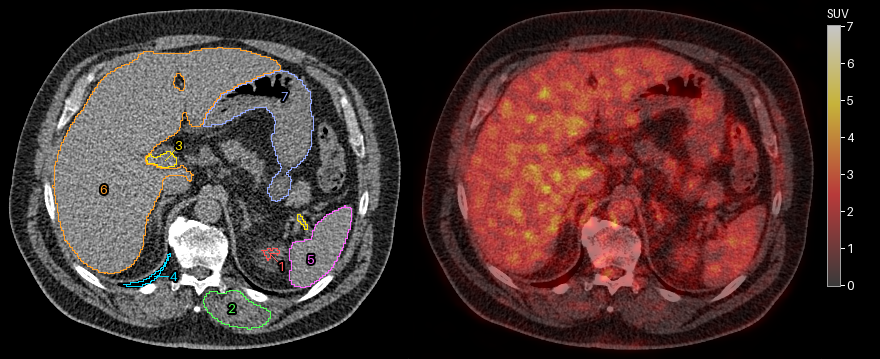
FDG PET/CT, axial view; CT on the left, PET fused with CT on the right.
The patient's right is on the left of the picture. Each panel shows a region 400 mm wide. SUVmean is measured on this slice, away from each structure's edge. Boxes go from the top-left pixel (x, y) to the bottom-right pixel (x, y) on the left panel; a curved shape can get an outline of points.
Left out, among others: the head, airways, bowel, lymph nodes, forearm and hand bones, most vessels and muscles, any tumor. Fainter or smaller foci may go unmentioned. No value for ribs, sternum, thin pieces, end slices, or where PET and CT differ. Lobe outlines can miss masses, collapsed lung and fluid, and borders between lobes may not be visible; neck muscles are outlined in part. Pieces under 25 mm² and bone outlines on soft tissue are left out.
Abdomen.
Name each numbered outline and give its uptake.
1: left kidney
2: left paraspinal muscles, mean SUV 0.7
3: portal or splenic vein
4: lower lobe of the right lung
5: spleen, mean SUV 2.2
6: liver, mean SUV 2.6
7: stomach with its contents, mean SUV 1.7
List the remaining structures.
Left adrenal: (240, 201) to (260, 229)
Right adrenal: outline (161, 197) (173, 197) (173, 200) (162, 207) (160, 229) (157, 235) (155, 233) (157, 227) (152, 226) (149, 230) (151, 222) (147, 221) (157, 209)
Pancreas: (223, 141) to (262, 176) and (294, 182) to (310, 203); mean SUV 1.4
Aorta: (194, 197) to (220, 223); mean SUV 2.4
IVC: (163, 176) to (190, 193); mean SUV 2.1
Right paraspinal muscles: (123, 288) to (193, 321); mean SUV 0.9
Vertebrae (parts of three levels): (177, 224) to (188, 232) and (172, 242) to (225, 293) and (194, 307) to (199, 312); mean SUV 1.9
Right ribs: (57, 100) to (76, 129) and (44, 185) to (54, 221) and (77, 267) to (105, 289) and (141, 284) to (156, 292)
Left ribs: (355, 136) to (363, 156) and (360, 193) to (367, 216) and (298, 276) to (331, 301) and (246, 288) to (265, 300)